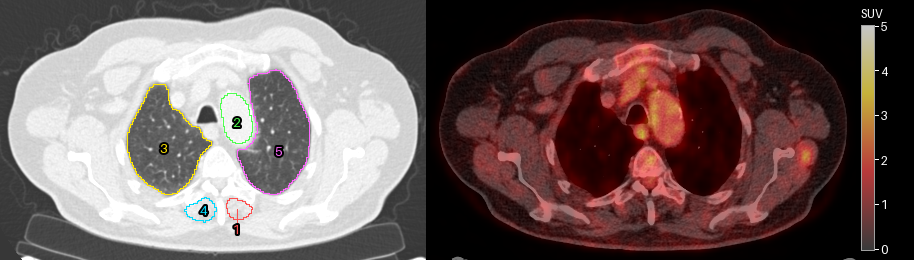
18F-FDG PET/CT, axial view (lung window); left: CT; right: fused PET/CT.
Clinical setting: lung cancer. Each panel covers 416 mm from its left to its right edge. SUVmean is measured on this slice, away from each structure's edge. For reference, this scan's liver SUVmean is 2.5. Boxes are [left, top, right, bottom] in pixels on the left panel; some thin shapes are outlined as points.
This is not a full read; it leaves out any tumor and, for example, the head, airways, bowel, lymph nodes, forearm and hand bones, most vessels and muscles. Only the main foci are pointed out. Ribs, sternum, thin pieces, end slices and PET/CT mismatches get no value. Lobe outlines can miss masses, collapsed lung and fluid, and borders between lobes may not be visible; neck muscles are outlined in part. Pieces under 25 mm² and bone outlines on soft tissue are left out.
Chest.
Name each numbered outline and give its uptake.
1: left deep back muscles, SUVmean 0.6
2: aorta, SUVmean 2.1, below the liver
3: right upper lobe, SUVmean 0.6, well below the liver
4: right deep back muscles, SUVmean 0.7
5: left upper lobe, SUVmean 0.6, well below the liver
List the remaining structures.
Left scapula: outline 347,148 361,148 364,153 347,162 347,175 327,203 327,209 335,216 321,221 314,213 302,213 282,226 282,220 298,208 319,205 327,198 343,175 343,152; SUVmean 1.0
Right scapula: outline 70,152 89,155 93,179 115,201 137,205 157,220 129,211 115,221 103,217 101,213 110,206 107,196 89,179 83,162 69,159; SUVmean 1.1
Sternum: [183, 43, 242, 73]
Vertebrae (parts of two levels): [203, 147, 236, 176] and outline 229,178 231,178 235,187 246,190 254,197 254,200 249,203 236,194 223,194 224,187 229,183 and [203, 181, 217, 194] and [186, 192, 202, 203] and [217, 200, 223, 223]; SUVmean 2.0
Right ribs: [152, 60, 169, 82] and [116, 141, 123, 163] and [129, 181, 139, 193] and [158, 181, 199, 205]
Left ribs: [309, 109, 320, 134] and [306, 163, 314, 177] and [235, 171, 254, 193] and [278, 190, 300, 203]